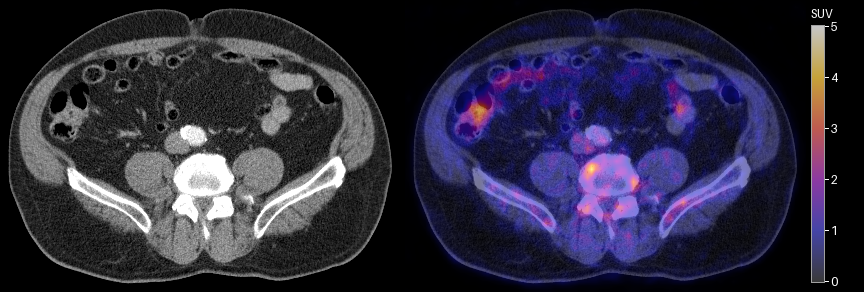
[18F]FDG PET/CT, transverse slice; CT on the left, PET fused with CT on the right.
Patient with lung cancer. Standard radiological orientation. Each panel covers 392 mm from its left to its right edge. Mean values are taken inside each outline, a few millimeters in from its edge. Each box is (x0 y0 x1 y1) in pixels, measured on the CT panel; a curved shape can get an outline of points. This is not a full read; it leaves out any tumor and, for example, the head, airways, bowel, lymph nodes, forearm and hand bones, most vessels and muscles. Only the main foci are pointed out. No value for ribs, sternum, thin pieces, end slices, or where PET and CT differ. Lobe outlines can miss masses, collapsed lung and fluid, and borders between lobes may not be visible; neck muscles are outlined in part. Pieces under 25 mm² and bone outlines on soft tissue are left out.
Lower abdomen, at the iliac crests.
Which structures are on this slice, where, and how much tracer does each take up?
Structures:
- Left common iliac artery: (195 129 203 142)
- Right common iliac artery: (181 126 194 139)
- Inferior vena cava: (166 134 188 152)
- Left deep back muscles: (212 217 250 259); SUVmean 0.9
- Right deep back muscles: (154 214 199 259); SUVmean 1.0
- Left gluteus medius: (269 188 334 233); SUVmean 0.6
- Right gluteus medius: (74 194 134 233); SUVmean 0.7
- Left psoas: (234 148 280 190); SUVmean 0.9
- Right psoas: (126 153 170 195); SUVmean 1.0
- Right iliacus: (106 185 120 193)
- Left ilium: outline 335,156 339,156 345,169 340,184 328,185 281,208 257,238 254,223 261,209 281,194 308,182; SUVmean 1.2
- Right ilium: outline 67,166 109,193 137,203 150,219 148,233 117,208 72,187 67,178; SUVmean 1.2
- Vertebrae (parts of two levels): (174 154 233 192) and (195 189 208 193) and (172 194 191 208) and (214 196 233 215) and (243 196 253 202) and (178 202 197 221) and (207 203 226 218); SUVmean 1.8